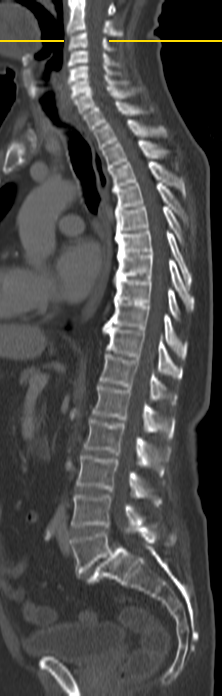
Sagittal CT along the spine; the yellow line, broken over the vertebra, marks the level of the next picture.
The slice is at C3.
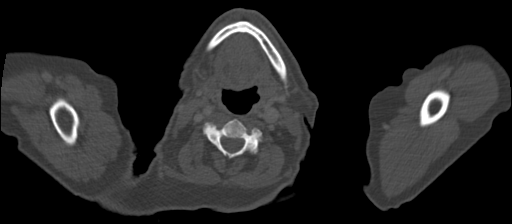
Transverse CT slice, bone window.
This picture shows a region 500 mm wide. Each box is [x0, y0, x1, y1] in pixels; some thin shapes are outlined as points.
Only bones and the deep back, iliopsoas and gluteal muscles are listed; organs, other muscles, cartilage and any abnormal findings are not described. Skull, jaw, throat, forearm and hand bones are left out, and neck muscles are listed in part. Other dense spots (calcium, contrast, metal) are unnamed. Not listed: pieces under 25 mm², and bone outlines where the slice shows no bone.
| Structure | Location |
|---|---|
| C3 vertebra | [203, 119, 260, 158] |
| left humerus | [419, 89, 449, 127] |
| right humerus | [49, 97, 79, 146] |